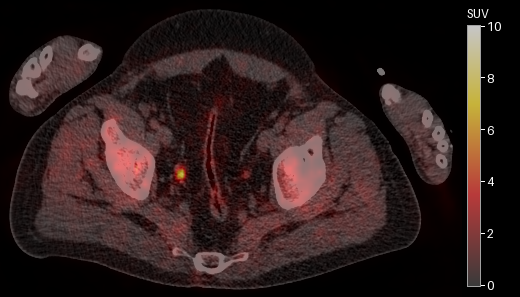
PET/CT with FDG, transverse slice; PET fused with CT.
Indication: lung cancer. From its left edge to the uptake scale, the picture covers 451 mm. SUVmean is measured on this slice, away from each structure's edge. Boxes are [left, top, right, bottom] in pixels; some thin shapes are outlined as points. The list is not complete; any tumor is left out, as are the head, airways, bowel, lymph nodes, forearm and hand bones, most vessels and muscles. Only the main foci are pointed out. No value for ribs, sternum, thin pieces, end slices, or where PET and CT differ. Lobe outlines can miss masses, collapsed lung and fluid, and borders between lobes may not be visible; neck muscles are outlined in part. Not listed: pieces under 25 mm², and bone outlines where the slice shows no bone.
The slice passes through the pelvis.
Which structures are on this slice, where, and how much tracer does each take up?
| Structure | Location | Uptake |
|---|---|---|
| left external iliac or femoral artery | [272, 120, 284, 131] | - |
| right external iliac artery | [149, 119, 158, 128] | - |
| left external iliac or femoral vein | [257, 128, 275, 150] | mean SUV 0.8 |
| right external iliac vein | [157, 126, 171, 144] | - |
| left gluteus maximus | outline 377,202 382,203 384,218 381,225 365,238 302,256 273,270 249,270 248,262 252,257 289,232 311,223 345,216 | mean SUV 0.8 |
| right gluteus maximus | [40, 185, 171, 267] | mean SUV 0.6 |
| left gluteus medius | [333, 134, 379, 213] | mean SUV 0.9 |
| right gluteus medius | [48, 125, 90, 196] | mean SUV 1.2 |
| left gluteus minimus | outline 337,131 342,134 345,154 344,181 330,201 309,208 328,178 334,156 333,134 | mean SUV 1.1 |
| right gluteus minimus | [80, 119, 119, 193] | mean SUV 1.2 |
| left iliopsoas muscle | [272, 108, 325, 150] | mean SUV 0.9 |
| right iliopsoas muscle | [103, 100, 156, 150] | mean SUV 0.8 |
| left iliac bone and acetabulum | [272, 135, 324, 208] | mean SUV 1.8 |
| right iliac bone and acetabulum | [102, 120, 155, 199] | mean SUV 2.3 |
| sacrum | [172, 248, 247, 273] | mean SUV 0.7 |
There is also increased uptake at [176, 168, 184, 179] (SUV up to 7.6 here), outside the named organs.